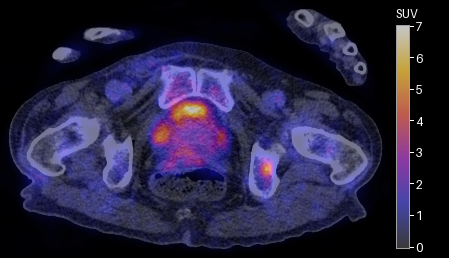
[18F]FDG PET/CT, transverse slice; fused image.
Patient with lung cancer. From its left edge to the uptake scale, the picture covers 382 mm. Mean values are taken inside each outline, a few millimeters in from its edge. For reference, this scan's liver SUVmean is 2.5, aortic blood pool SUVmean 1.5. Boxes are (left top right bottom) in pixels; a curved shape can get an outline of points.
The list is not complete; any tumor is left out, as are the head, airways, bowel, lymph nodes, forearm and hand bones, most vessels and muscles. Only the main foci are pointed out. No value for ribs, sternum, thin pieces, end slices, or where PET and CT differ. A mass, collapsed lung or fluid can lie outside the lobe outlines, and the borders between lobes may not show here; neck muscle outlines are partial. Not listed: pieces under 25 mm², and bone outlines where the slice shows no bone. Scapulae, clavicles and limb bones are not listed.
Pelvis.
[{"structure": "left iliac or femoral artery", "location": "(274 91 283 102)"}, {"structure": "right iliac or femoral artery", "location": "(105 80 119 99)"}, {"structure": "left iliac or femoral vein", "location": "(264 91 275 100)"}, {"structure": "right iliac or femoral vein", "location": "(117 85 129 94)"}, {"structure": "left gluteus maximus", "location": "(210 186 340 236)", "uptake": "mean SUV 0.6"}, {"structure": "right gluteus maximus", "location": "(42 180 166 231)", "uptake": "mean SUV 0.7"}, {"structure": "left iliopsoas muscle", "location": "(294 100 320 120)", "uptake": "mean SUV 0.6"}, {"structure": "right iliopsoas muscle", "location": "(76 91 98 111)", "uptake": "mean SUV 0.4"}, {"structure": "left pelvic bone", "location": "(248 143 279 197) and (197 69 233 111)", "uptake": "mean SUV 1.5 away from the focus"}, {"structure": "right pelvic bone", "location": "(103 137 132 188) and (157 65 195 108)", "uptake": "mean SUV 1.6"}, {"structure": "coccyx or lowest sacrum", "location": "(179 209 189 217)"}]
A focus of increased uptake lies in the left pelvic bone, at (263 165 270 173); SUV up to 5.3 here.
There is increased uptake at (173 102 206 123) and (156 127 167 141) (highest among them: SUV up to 6.8 here).